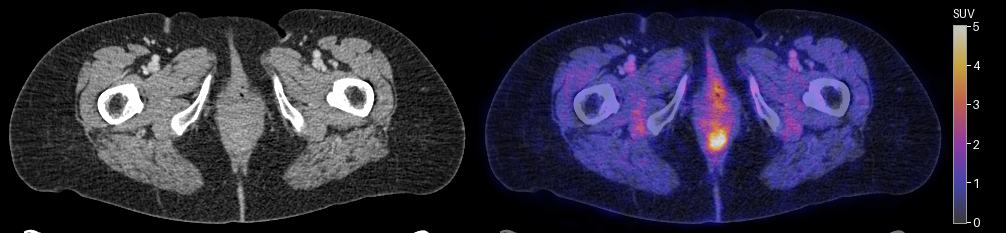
[18F]FDG PET/CT, axial slice; left: CT; right: fused PET/CT.
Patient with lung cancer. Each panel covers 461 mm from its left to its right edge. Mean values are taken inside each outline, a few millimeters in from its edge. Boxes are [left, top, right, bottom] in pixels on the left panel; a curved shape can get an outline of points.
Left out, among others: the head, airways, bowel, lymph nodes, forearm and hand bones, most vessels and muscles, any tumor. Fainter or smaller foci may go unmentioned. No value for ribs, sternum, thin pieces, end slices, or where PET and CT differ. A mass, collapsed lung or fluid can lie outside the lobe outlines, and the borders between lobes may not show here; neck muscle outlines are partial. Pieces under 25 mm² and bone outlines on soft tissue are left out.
Pelvis.
Left gluteus maximus [289, 129, 383, 187]: SUVmean about 0.8. Right gluteus maximus [96, 135, 199, 191]: SUVmean about 1.0. Left inferior pubic (ischiopubic) ramus and ischium, outline 275,75 289,105 302,117 303,126 299,131 281,111 273,85, SUVmean about 0.9. The right inferior pubic (ischiopubic) ramus and ischium are at outline 209,75 208,91 199,113 182,133 176,133 172,128 172,118 195,102, SUVmean about 0.7. The left femur is at [328, 78, 373, 116], SUVmean about 0.8. Right femur, [98, 84, 142, 124], SUVmean about 0.8.
There is also increased uptake at [235, 134, 248, 146] (peak over SUV 5, where the scale ends), outside the named organs.